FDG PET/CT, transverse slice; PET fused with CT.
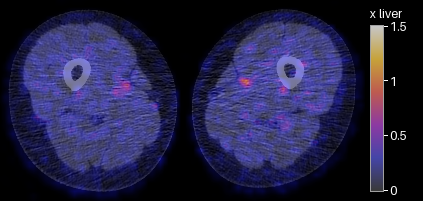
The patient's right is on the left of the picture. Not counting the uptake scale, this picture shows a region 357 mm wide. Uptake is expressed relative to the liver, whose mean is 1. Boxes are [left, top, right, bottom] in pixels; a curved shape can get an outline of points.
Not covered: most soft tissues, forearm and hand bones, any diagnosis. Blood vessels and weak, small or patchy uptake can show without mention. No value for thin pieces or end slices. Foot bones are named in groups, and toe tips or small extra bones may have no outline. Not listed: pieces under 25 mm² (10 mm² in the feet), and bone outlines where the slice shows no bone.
The slice passes through the thighs.
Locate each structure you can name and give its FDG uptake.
Left femur, [276, 55, 303, 89], mean uptake 0.2 times the liver's. The right femur is at [63, 57, 90, 91], mean uptake 0.2 times the liver's.